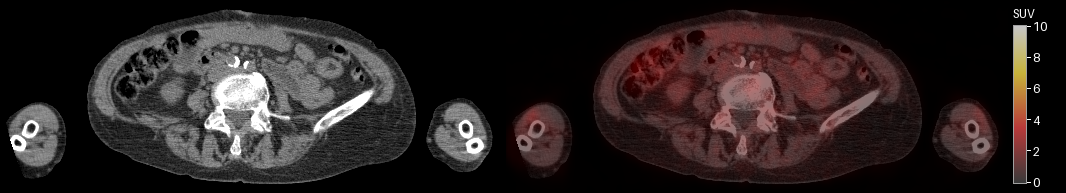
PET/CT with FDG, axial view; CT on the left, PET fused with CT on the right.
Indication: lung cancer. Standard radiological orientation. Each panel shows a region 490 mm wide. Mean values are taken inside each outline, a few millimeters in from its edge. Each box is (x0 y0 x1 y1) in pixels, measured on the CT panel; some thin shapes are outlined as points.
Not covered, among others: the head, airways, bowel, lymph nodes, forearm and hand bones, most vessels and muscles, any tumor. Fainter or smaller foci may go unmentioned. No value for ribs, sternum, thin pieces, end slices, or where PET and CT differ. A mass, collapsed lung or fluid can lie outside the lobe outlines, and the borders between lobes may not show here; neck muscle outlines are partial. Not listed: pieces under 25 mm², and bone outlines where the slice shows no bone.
Level of the iliac crests.
[{"structure": "right kidney", "location": "(161 82 182 102)", "uptake": "mean SUV 1.5"}, {"structure": "left common iliac artery", "location": "(244 60 256 70)"}, {"structure": "right common iliac artery", "location": "(226 55 239 67)"}, {"structure": "left common iliac vein", "location": "(232 68 240 71)"}, {"structure": "left paraspinal muscles", "location": "(246 134 307 167)", "uptake": "mean SUV 0.8"}, {"structure": "right paraspinal muscles", "location": "(166 128 228 165)", "uptake": "mean SUV 0.8"}, {"structure": "left psoas muscle", "location": "(275 88 288 105)"}, {"structure": "right psoas muscle", "location": "(188 88 207 110)", "uptake": "mean SUV 1.1"}, {"structure": "left iliac bone", "location": "outline 371,88 374,88 374,93 367,102 325,130 312,131 323,115", "uptake": "mean SUV 1.0"}, {"structure": "vertebrae (parts of two levels)", "location": "(204 72 290 130) and (212 120 228 133) and (252 123 262 130) and (231 137 240 153)", "uptake": "mean SUV 1.4"}]